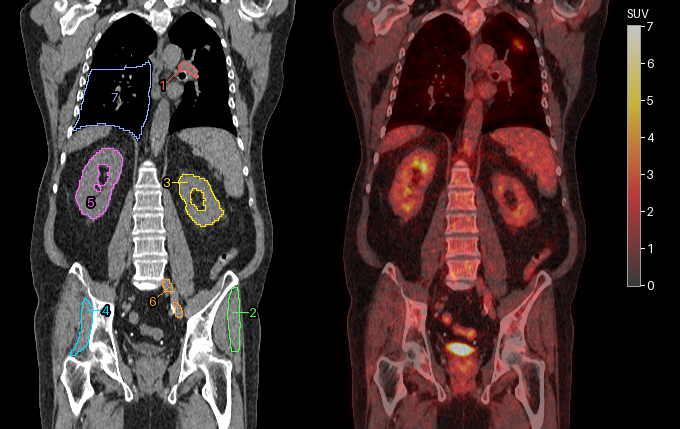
FDG PET/CT, coronal view; left: CT; right: fused PET/CT.
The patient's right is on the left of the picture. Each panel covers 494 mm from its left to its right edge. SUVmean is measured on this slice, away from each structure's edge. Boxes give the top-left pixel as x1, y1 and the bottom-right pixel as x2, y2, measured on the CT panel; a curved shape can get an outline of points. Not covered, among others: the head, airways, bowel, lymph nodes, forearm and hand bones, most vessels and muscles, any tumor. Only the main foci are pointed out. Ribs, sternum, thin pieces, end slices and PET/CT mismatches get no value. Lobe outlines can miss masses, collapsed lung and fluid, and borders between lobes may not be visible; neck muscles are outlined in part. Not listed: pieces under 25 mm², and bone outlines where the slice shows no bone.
The plane lies in the back part of the trunk.
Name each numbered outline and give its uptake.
1: pulmonary artery, SUVmean 1.3
2: left gluteus medius, SUVmean 0.9
3: left kidney, SUVmean 2.3
4: right gluteus minimus, SUVmean 1.2
5: right kidney, SUVmean 2.5
6: left iliac vein, SUVmean 1.7
7: right lower lobe, SUVmean 0.7
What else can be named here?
Urinary bladder: x1=134 y1=343 x2=161 y2=355; peak above SUV 7, the top of the scale
Liver: x1=68 y1=126 x2=110 y2=151; SUVmean 2.0
Left lower lobe: x1=169 y1=77 x2=235 y2=134; SUVmean 0.6
Left upper lobe: x1=169 y1=13 x2=225 y2=80 and x1=189 y1=82 x2=192 y2=85; SUVmean 0.6
Right upper lobe: x1=91 y1=15 x2=155 y2=68; SUVmean 0.5
Spleen: x1=179 y1=127 x2=243 y2=196; SUVmean 2.1
Aorta: x1=150 y1=97 x2=169 y2=153 and x1=163 y1=45 x2=180 y2=74; SUVmean 1.6
Left iliac artery: x1=172 y1=290 x2=177 y2=301
Right deep back muscles: x1=140 y1=0 x2=145 y2=1
Right gluteus medius: x1=53 y1=274 x2=80 y2=362; SUVmean 1.0
Left gluteus minimus: x1=213 y1=298 x2=228 y2=353; SUVmean 1.1
Left iliopsoas: outline 165,191 167,191 172,202 175,216 188,249 188,256 190,257 190,295 193,296 201,288 210,287 221,277 221,286 215,295 190,316 185,312 187,298 176,286 170,271 168,229 165,224 166,208 163,203; SUVmean 1.0
Right psoas: x1=109 y1=193 x2=130 y2=278; SUVmean 1.0
Right iliopsoas: x1=86 y1=274 x2=113 y2=299; SUVmean 0.9
Left ilium, acetabulum and ischium: outline 227,270 231,270 237,277 237,282 225,292 221,301 216,305 209,328 211,346 208,349 197,349 192,354 191,359 196,363 196,368 177,384 175,402 170,404 168,390 170,386 177,383 180,374 187,320 216,295 222,286 222,279; SUVmean 1.4
Right ilium, acetabulum and ischium: outline 74,262 80,264 81,271 92,293 100,300 110,302 113,305 111,338 113,339 118,372 132,395 130,400 125,400 122,384 107,374 100,364 97,352 93,353 90,347 93,302 81,279 70,271; SUVmean 1.4
Sacrum: x1=134 y1=281 x2=157 y2=289
Left clavicle: x1=211 y1=0 x2=215 y2=1
Right clavicle: x1=86 y1=0 x2=100 y2=5
Left femur: x1=188 y1=343 x2=230 y2=428; SUVmean 0.8
Right femur: x1=60 y1=347 x2=105 y2=415; SUVmean 0.6
Left humerus: x1=240 y1=0 x2=270 y2=18; SUVmean 0.6
Right humerus: x1=54 y1=0 x2=67 y2=14
Left scapula: x1=238 y1=7 x2=251 y2=20 and x1=221 y1=0 x2=228 y2=3
Right scapula: x1=60 y1=2 x2=95 y2=35; SUVmean 1.1
Vertebrae (parts of 9 levels): x1=144 y1=0 x2=155 y2=6 and x1=164 y1=0 x2=184 y2=6 and x1=162 y1=9 x2=169 y2=14 and x1=150 y1=11 x2=169 y2=29 and x1=154 y1=30 x2=162 y2=33 and x1=142 y1=159 x2=152 y2=164 and x1=135 y1=169 x2=160 y2=186 and x1=132 y1=191 x2=162 y2=209 and x1=132 y1=214 x2=164 y2=233 and x1=132 y1=236 x2=166 y2=256 and x1=134 y1=259 x2=166 y2=278; SUVmean 2.4
Right ribs: x1=109 y1=11 x2=133 y2=21 and x1=146 y1=15 x2=148 y2=20 and x1=95 y1=34 x2=100 y2=40 and x1=86 y1=49 x2=91 y2=57 and x1=82 y1=62 x2=87 y2=72 and x1=79 y1=77 x2=84 y2=85 and x1=77 y1=90 x2=81 y2=100 and x1=74 y1=105 x2=78 y2=115 and x1=67 y1=126 x2=71 y2=138 and x1=60 y1=152 x2=64 y2=162 and x1=53 y1=184 x2=56 y2=190
Left ribs: x1=205 y1=19 x2=214 y2=25 and x1=222 y1=39 x2=225 y2=46 and x1=226 y1=56 x2=230 y2=65 and x1=228 y1=69 x2=233 y2=78 and x1=229 y1=82 x2=233 y2=93 and x1=228 y1=97 x2=233 y2=108 and x1=233 y1=116 x2=237 y2=126 and x1=238 y1=139 x2=242 y2=149 and x1=243 y1=165 x2=247 y2=173 and x1=249 y1=197 x2=251 y2=203
Increased uptake in or close to the right kidney lies at x1=91 y1=206 x2=95 y2=211, x1=93 y1=187 x2=95 y2=190 and x1=99 y1=161 x2=113 y2=171; brightest of these: peak SUV 6.6 in this picture.
There is a focus of increased uptake in the left lung field, in or next to the left upper lobe (peak SUV 4.0 in this picture), at x1=201 y1=41 x2=205 y2=46.
There is increased uptake outside the named organs at x1=155 y1=332 x2=158 y2=334 (peak SUV 4.5 in this picture).